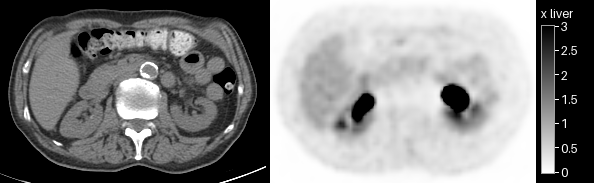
FDG PET/CT, axial view; CT on the left, PET in inverted gray scale on the right.
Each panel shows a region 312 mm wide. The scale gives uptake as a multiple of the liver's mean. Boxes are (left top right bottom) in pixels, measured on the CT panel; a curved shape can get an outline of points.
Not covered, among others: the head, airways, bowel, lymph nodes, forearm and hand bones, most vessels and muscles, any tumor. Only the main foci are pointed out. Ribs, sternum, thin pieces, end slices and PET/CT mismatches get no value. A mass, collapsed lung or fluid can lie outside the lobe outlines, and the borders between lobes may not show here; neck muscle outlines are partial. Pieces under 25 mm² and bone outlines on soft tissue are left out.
The slice passes through the abdomen.
[{"structure": "left kidney", "location": "(172 97 216 130)", "uptake": "mean uptake 1.6 times the liver's"}, {"structure": "right kidney", "location": "(60 101 101 137)", "uptake": "mean uptake 1.7 times the liver's"}, {"structure": "liver", "location": "(29 31 79 129)", "uptake": "mean uptake on this slice 1.0 times the whole liver's mean"}, {"structure": "pancreas", "location": "(98 65 117 77)"}, {"structure": "aorta", "location": "(140 62 157 77)", "uptake": "mean uptake 0.8 times the liver's"}, {"structure": "inferior vena cava", "location": "(117 72 130 79)"}, {"structure": "left deep back muscles", "location": "(144 135 199 162)", "uptake": "mean uptake 0.4 times the liver's"}, {"structure": "right deep back muscles", "location": "(73 137 132 162)", "uptake": "mean uptake 0.4 times the liver's"}, {"structure": "left psoas", "location": "(160 98 171 125)"}, {"structure": "right psoas", "location": "(102 102 115 127)"}, {"structure": "vertebrae (parts of two levels)", "location": "(116 84 159 119) and outline 127,129 136,133 147,129 150,131 150,134 145,136 141,142 140,158 138,159 135,157 137,148 133,139 126,134"}, {"structure": "right ribs", "location": "(23 64 27 72) and (24 107 28 119)"}, {"structure": "left rib", "location": "(225 125 232 132)"}]
On PET there is increased uptake at (171 84 199 121), in or next to the left kidney (peak above 3 times the liver's mean, the top of the scale). Increased uptake in or close to the right kidney lies at (67 120 75 128) and (81 93 104 124); brightest of these: peak above 3 times the liver's mean, the top of the scale.